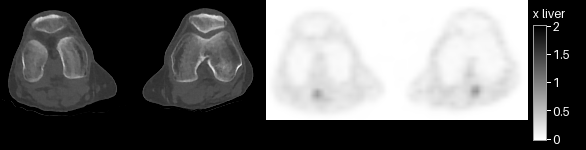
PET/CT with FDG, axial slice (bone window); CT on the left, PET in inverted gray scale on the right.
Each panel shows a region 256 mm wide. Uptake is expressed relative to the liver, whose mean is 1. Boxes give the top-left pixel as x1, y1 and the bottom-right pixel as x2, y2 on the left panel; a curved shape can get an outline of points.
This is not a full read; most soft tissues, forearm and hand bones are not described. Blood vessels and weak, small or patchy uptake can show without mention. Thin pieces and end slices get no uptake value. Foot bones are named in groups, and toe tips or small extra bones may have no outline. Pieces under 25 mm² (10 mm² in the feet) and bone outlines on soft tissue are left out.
At or near the knees.
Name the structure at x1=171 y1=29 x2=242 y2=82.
Left femur, mean uptake 0.1 times the liver's.
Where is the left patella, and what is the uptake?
At x1=189 y1=12 x2=225 y2=33; mean uptake 0.1 times the liver's.
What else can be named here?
Right femur: x1=54 y1=35 x2=87 y2=79 and x1=20 y1=38 x2=47 y2=82; mean uptake 0.1 times the liver's
Right patella: x1=31 y1=14 x2=66 y2=33; mean uptake 0.1 times the liver's